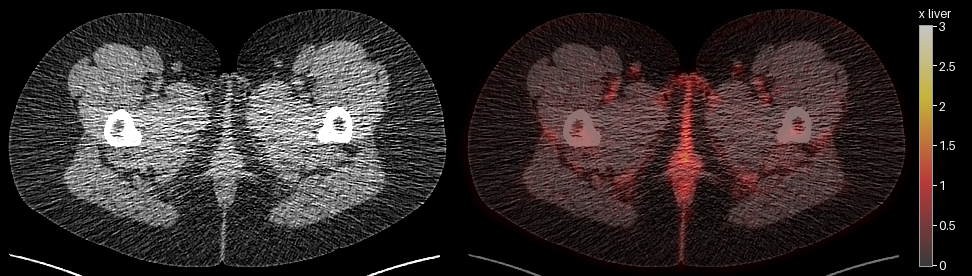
FDG PET/CT, axial slice; CT on the left, PET fused with CT on the right.
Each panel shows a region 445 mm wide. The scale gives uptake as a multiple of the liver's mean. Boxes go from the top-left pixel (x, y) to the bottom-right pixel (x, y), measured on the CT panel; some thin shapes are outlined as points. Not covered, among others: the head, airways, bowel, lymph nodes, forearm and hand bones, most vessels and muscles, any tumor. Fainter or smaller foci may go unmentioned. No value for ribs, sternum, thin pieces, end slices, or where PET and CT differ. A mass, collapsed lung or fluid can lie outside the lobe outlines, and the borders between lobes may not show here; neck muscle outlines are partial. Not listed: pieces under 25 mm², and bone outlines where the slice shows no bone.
Level of the upper thighs, below the pelvic bones.
Left gluteus maximus (273, 152) to (379, 225): mean uptake 0.2 times the liver's. Right gluteus maximus (70, 149) to (172, 223): mean uptake 0.2 times the liver's. The left femur is at (317, 106) to (352, 143), mean uptake 0.3 times the liver's. The right femur is at (104, 109) to (141, 147), mean uptake 0.4 times the liver's.